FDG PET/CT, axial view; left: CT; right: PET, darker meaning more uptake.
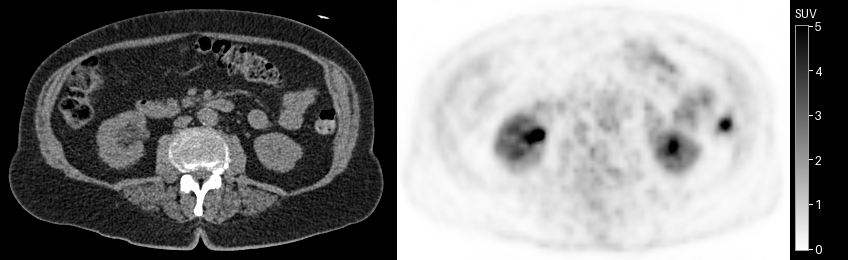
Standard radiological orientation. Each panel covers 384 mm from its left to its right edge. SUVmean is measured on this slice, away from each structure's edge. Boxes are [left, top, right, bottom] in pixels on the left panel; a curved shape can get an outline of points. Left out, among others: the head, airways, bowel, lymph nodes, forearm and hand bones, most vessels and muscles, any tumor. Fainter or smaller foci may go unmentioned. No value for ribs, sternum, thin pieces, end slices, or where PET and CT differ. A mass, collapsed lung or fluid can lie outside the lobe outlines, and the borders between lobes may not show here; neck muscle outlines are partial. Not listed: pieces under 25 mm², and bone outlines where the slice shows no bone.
Abdominal level.
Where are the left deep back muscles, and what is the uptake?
At [206, 183, 269, 219]; SUVmean 0.6.
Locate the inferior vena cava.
At [173, 116, 191, 125].
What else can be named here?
Right psoas: [156, 136, 171, 176]; SUVmean 0.9
Left kidney: [253, 133, 302, 172]; SUVmean 3.0
Right kidney: [96, 111, 145, 167]; SUVmean 2.8
Aorta: [196, 108, 217, 124]; SUVmean 1.5
Left psoas: [230, 139, 245, 172]; SUVmean 0.8
Pancreas: [181, 97, 192, 107] and [169, 99, 177, 109]
Right deep back muscles: [130, 186, 192, 219]; SUVmean 0.7
Vertebrae (parts of two levels): [212, 171, 220, 187] and [181, 174, 189, 190] and outline 190,179 197,183 197,189 200,191 203,189 204,183 210,179 215,183 214,187 203,194 200,215 195,213 198,201 195,191 190,189 186,192 186,185
Increased uptake in or close to the left kidney lies at [270, 139, 281, 154]; peak above SUV 5, the top of the scale. Increased uptake in or close to the right kidney lies at [125, 128, 147, 144]; peak above SUV 5, the top of the scale.
There is also increased uptake at [323, 120, 333, 129] (peak above SUV 5, the top of the scale), outside the named organs.